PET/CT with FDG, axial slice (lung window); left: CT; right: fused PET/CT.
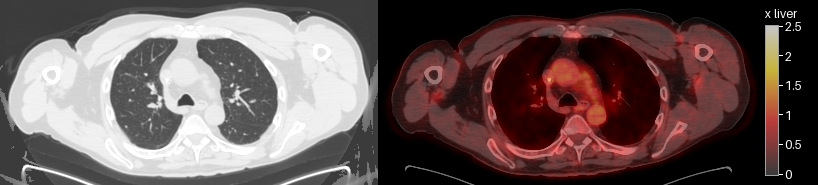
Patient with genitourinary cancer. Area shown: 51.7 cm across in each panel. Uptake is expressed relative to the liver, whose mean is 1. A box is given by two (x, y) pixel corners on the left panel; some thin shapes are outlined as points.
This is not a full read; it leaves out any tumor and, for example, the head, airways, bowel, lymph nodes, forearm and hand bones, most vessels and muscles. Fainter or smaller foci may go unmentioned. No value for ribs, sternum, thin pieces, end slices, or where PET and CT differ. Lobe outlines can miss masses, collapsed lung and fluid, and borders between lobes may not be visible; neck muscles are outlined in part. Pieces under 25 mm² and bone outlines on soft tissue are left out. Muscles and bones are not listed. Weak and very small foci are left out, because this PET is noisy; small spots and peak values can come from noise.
Chest.
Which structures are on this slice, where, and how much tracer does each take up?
Structures:
- Left lower lobe: (217, 116)-(267, 144); mean uptake 0.3 times the liver's
- Right lower lobe: outline (176, 129) (169, 142) (164, 146) (153, 149) (138, 146) (159, 144) (166, 140) (167, 137)
- Left upper lobe: (196, 39)-(277, 126); mean uptake 0.3 times the liver's
- Right upper lobe: (110, 39)-(181, 145); mean uptake 0.3 times the liver's
- Aorta: (171, 59)-(197, 84) and (204, 104)-(223, 124); mean uptake 1.0 times the liver's